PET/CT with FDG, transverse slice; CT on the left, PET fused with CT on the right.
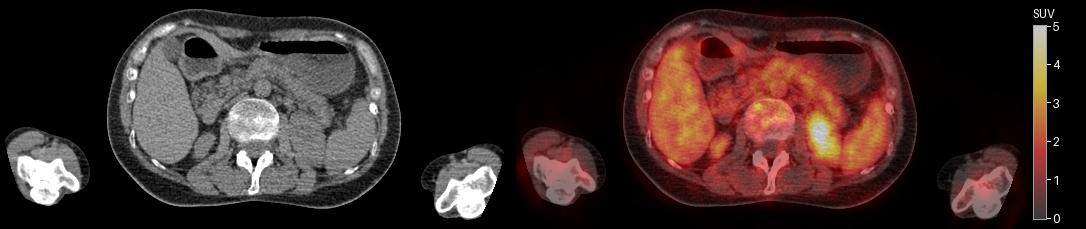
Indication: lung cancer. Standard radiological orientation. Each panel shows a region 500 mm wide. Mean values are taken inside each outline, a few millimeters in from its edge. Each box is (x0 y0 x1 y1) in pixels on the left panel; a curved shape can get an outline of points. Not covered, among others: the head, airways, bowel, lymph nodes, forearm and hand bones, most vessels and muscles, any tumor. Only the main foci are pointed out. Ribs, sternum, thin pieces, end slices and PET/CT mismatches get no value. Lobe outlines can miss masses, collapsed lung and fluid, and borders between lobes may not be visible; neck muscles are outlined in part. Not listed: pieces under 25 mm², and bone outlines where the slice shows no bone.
The slice passes through the abdomen.
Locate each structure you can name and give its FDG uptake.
| Structure | Location | Uptake |
|---|---|---|
| gallbladder | (163 39 180 58) | - |
| left kidney | (294 123 323 158) | SUVmean about 4.2, above the liver |
| right kidney | (195 133 214 156) | - |
| liver | (134 45 197 162) and (204 34 240 56) | SUVmean about 2.4 |
| pancreas | outline 295,82 302,83 325,99 333,110 328,124 321,122 311,103 295,92 292,87 | SUVmean about 2.2, similar to the liver |
| spleen | (323 99 374 172) | SUVmean about 2.4, similar to the liver |
| stomach | (263 39 354 93) and (184 36 222 67) | SUVmean about 0.7, well below the liver |
| aorta | (254 79 271 96) | SUVmean about 2.0, below the liver |
| left deep back muscles | (263 162 310 192) | SUVmean about 0.9 |
| right deep back muscles | (192 163 247 193) | SUVmean about 1.1 |
| left psoas | (281 117 290 149) | - |
| right psoas | (220 125 228 150) | - |
| left humerus | (436 167 495 211) | SUVmean about 0.8 |
| right humerus | (17 156 78 190) | SUVmean about 0.8 |
| vertebrae (parts of two levels) | (230 99 277 139) and (236 151 244 164) and (266 151 273 162) and (248 155 268 193) and (240 156 251 170) | SUVmean about 2.4 |
| right ribs | (127 68 136 78) and (129 91 134 101) and (129 130 134 146) and (152 159 163 167) | - |
| left ribs | (371 103 377 113) and (372 142 376 152) and (346 167 357 172) | - |
Increased uptake in or close to the left kidney lies at (295 120 314 151); peak over SUV 5, where the scale ends.